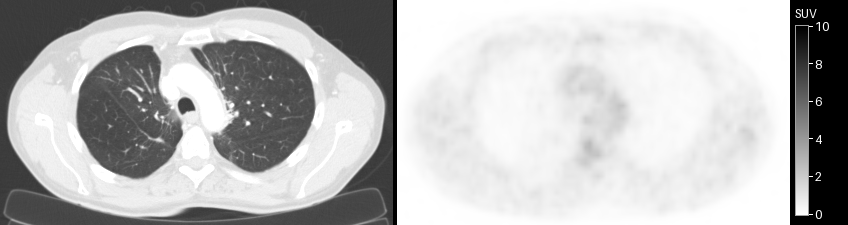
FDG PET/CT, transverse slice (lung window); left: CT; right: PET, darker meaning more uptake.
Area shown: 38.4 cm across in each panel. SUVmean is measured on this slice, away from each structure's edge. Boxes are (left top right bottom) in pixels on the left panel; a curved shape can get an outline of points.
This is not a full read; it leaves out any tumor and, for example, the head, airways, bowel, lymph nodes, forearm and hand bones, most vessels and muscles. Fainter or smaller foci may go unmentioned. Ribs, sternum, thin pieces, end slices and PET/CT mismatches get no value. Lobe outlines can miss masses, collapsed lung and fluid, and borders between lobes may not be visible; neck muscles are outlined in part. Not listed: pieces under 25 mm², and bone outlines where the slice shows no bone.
Thoracic level.
Left lower lobe, (213 130 308 172), SUVmean 0.3. Right lower lobe, (76 93 174 178), SUVmean 0.3. Left upper lobe (192 40 314 141): SUVmean 0.3. Right upper lobe (79 45 181 156): SUVmean 0.4. The aorta is at (175 63 223 130), SUVmean 1.5. Left deep back muscles, (202 173 237 193), SUVmean 0.6. Right deep back muscles, (155 174 192 196), SUVmean 0.8. The left scapula is at outline 341,121 350,121 351,128 338,136 333,151 307,180 303,195 300,196 299,192 306,177 332,149 336,125. Right scapula: outline 38,113 51,119 54,143 65,162 79,176 85,192 79,191 77,177 64,164 55,150 50,130 36,123 35,117. The sternum is at (179 29 212 44). Vertebra, (182 127 208 158) and outline 207,165 212,165 214,169 207,173 198,182 197,186 186,173 179,170 181,167 188,167 190,170 200,171, SUVmean 1.9. Right ribs at (116 37 144 50) and (72 65 86 92) and (68 123 80 150) and (92 165 115 182). Left ribs at (244 31 274 44) and (306 60 317 81) and (313 103 323 129) and (287 147 306 166) and (224 168 254 181).